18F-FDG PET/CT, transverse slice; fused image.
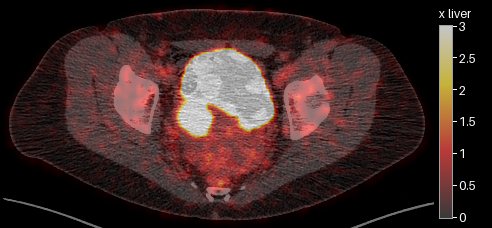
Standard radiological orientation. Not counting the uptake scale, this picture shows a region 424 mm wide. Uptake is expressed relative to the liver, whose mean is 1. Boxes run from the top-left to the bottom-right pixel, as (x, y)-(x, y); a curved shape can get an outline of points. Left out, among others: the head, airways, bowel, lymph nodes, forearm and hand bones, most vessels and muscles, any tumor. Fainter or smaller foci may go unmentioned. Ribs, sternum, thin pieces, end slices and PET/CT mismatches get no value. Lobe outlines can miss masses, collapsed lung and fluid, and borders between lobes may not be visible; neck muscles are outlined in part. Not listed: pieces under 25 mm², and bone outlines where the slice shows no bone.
The slice passes through the pelvis.
The right external iliac or femoral artery is at (155, 61)-(162, 69). Left external iliac or femoral vein at (272, 69)-(284, 86). The right external iliac or femoral vein is at (162, 70)-(170, 85). The left gluteus maximus is at outline (368, 107) (371, 107) (370, 125) (358, 145) (281, 188) (267, 194) (251, 192) (266, 172) (341, 132), mean uptake 0.2 times the liver's. The right gluteus maximus is at outline (69, 104) (89, 122) (161, 159) (191, 187) (194, 197) (180, 197) (86, 146) (69, 129), mean uptake 0.2 times the liver's. Left gluteus medius (339, 55)-(375, 128): mean uptake 0.2 times the liver's. Right gluteus medius, (66, 44)-(99, 121), mean uptake 0.2 times the liver's. Left gluteus minimus (328, 81)-(345, 123): mean uptake 0.3 times the liver's. The right gluteus minimus is at (95, 59)-(122, 121), mean uptake 0.3 times the liver's. The left iliopsoas is at (285, 46)-(327, 78), mean uptake 0.3 times the liver's. Right iliopsoas, (120, 43)-(159, 80), mean uptake 0.4 times the liver's. Left ilium and acetabulum (283, 75)-(328, 138): mean uptake 0.6 times the liver's. The right ilium and acetabulum are at (114, 64)-(158, 134), mean uptake 0.6 times the liver's. The sacrum is at (206, 187)-(230, 200).
There is increased uptake at (177, 48)-(273, 135) (peak above 3 times the liver's mean, the top of the scale).